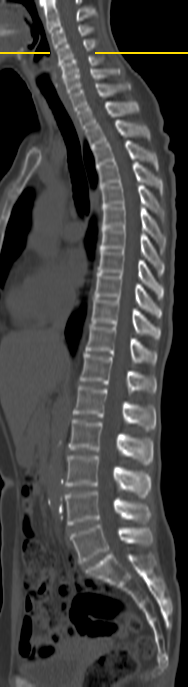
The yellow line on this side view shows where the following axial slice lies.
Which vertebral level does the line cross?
The slice is at C4.
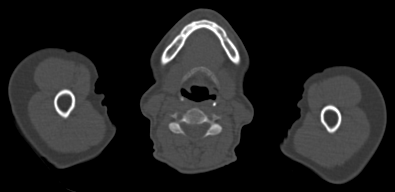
Transverse CT slice, bone window.
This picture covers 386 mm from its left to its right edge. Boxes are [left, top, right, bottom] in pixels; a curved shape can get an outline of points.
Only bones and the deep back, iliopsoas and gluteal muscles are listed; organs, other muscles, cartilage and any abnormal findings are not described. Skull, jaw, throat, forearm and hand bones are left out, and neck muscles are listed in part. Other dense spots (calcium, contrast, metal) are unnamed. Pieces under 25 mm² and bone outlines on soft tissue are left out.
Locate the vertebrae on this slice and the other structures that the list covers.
| Structure | Location |
|---|---|
| C4 vertebra | [169, 109, 221, 135] |
| left humerus | [320, 104, 341, 133] |
| right humerus | [54, 88, 75, 118] |